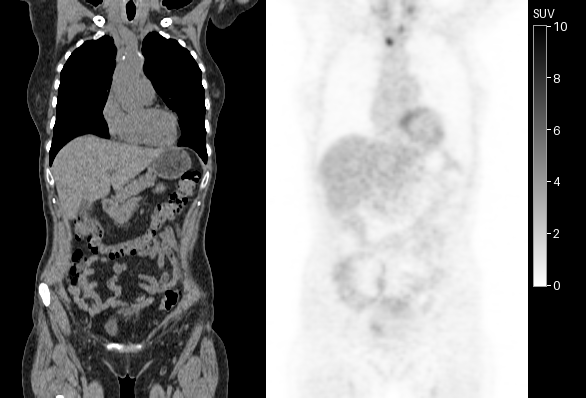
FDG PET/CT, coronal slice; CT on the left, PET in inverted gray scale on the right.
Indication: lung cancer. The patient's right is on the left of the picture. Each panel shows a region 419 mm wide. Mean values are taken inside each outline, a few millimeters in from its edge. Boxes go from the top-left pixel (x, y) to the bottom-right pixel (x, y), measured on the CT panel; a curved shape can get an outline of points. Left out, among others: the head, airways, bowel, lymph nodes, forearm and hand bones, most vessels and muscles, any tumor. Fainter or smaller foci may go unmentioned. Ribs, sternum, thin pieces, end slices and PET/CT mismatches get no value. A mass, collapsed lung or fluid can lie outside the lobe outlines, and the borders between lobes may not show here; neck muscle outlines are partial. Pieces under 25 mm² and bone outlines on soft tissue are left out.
The plane lies in the front part of the trunk.
[{"structure": "urinary bladder", "location": "(105, 319) to (116, 333) and (118, 308) to (135, 316)", "uptake": "peak SUV 2.9 in this picture"}, {"structure": "gallbladder", "location": "(77, 201) to (90, 215)"}, {"structure": "liver", "location": "(52, 135) to (163, 219)", "uptake": "SUVmean about 2.4"}, {"structure": "left lower lobe", "location": "(178, 101) to (206, 162)", "uptake": "SUVmean about 0.3"}, {"structure": "right lower lobe", "location": "(49, 105) to (107, 164)", "uptake": "SUVmean about 0.3"}, {"structure": "right middle lobe", "location": "(56, 77) to (108, 112)", "uptake": "SUVmean about 0.2"}, {"structure": "left upper lobe", "location": "(142, 34) to (203, 114)", "uptake": "SUVmean about 0.3"}, {"structure": "right upper lobe", "location": "(60, 36) to (115, 87)", "uptake": "SUVmean about 0.3"}, {"structure": "pancreas", "location": "(115, 171) to (155, 200)", "uptake": "SUVmean about 1.9"}, {"structure": "stomach", "location": "(152, 146) to (190, 179) and (112, 197) to (139, 222) and (155, 184) to (164, 190)", "uptake": "SUVmean about 1.0"}, {"structure": "left thyroid lobe", "location": "(132, 4) to (141, 23)"}, {"structure": "right thyroid lobe", "location": "(120, 2) to (127, 23)"}, {"structure": "myocardium", "location": "outline (144, 107) (162, 107) (176, 116) (178, 138) (174, 144) (147, 144) (141, 138) (136, 130) (133, 116) (141, 118) (146, 134) (158, 143) (169, 141) (173, 134) (172, 120) (167, 114) (154, 112) (153, 114) (144, 115) (142, 110)", "uptake": "SUVmean about 2.6"}, {"structure": "right atrium", "location": "(101, 94) to (125, 136)", "uptake": "SUVmean about 1.5"}, {"structure": "left ventricle", "location": "(135, 109) to (172, 142)", "uptake": "SUVmean about 2.1"}, {"structure": "right ventricle", "location": "(121, 115) to (145, 144)", "uptake": "SUVmean about 1.7"}, {"structure": "aorta", "location": "(113, 51) to (143, 112)", "uptake": "SUVmean about 1.7"}, {"structure": "main pulmonary artery", "location": "(138, 79) to (154, 104)", "uptake": "SUVmean about 1.7"}, {"structure": "right iliopsoas", "location": "(53, 302) to (69, 333)"}, {"structure": "right ilium", "location": "(39, 283) to (49, 305)", "uptake": "SUVmean about 0.7"}, {"structure": "right pubic bone near the pubic tubercle", "location": "(107, 344) to (120, 348)"}, {"structure": "left clavicle", "location": "(161, 19) to (170, 27)"}, {"structure": "right clavicle", "location": "(93, 15) to (103, 27)"}, {"structure": "right femur", "location": "(55, 394) to (63, 397)"}, {"structure": "right ribs", "location": "(93, 32) to (103, 38) and (76, 39) to (82, 46) and (65, 53) to (70, 59) and (58, 64) to (61, 70) and (55, 81) to (59, 89) and (52, 98) to (56, 106) and (50, 116) to (54, 129) and (46, 141) to (50, 149) and (46, 169) to (52, 183)"}, {"structure": "left ribs", "location": "(159, 32) to (168, 38) and (179, 39) to (184, 46) and (191, 51) to (196, 59) and (199, 64) to (203, 70) and (201, 81) to (206, 87) and (205, 99) to (208, 108) and (205, 120) to (208, 132) and (206, 145) to (210, 155) and (201, 171) to (208, 185)"}]
A focus of increased uptake lies in the chest, near the midline, at (119, 38) to (127, 46); peak SUV 6.8 in this picture. A focus of increased uptake lies in the chest, near the midline, at (132, 26) to (137, 33); peak SUV 4.2 in this picture. Focal uptake in the lower neck, left of the midline, next to the left thyroid lobe, at (141, 8) to (146, 12): peak SUV 4.1 in this picture. A focus of increased uptake lies in the lower neck, right of the midline, next to the right thyroid lobe, at (117, 8) to (120, 10); peak SUV 3.3 in this picture.